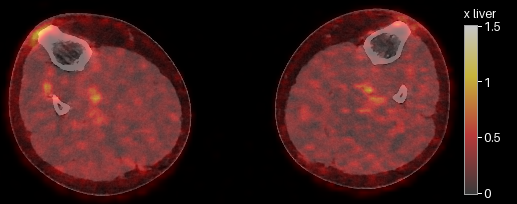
[18F]FDG PET/CT, axial view; fused image.
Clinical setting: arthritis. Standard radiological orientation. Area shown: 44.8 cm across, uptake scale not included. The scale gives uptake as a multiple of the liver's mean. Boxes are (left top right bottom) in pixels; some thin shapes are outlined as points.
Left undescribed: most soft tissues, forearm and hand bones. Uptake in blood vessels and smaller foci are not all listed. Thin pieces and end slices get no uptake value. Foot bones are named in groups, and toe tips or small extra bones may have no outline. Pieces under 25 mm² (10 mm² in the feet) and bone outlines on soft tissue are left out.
Lower legs.
The left fibula is at (394 84 407 103). Right fibula at (53 95 69 114). Left tibia, (363 21 410 64), mean uptake 0.1 times the liver's. The right tibia is at (38 26 92 71), mean uptake 0.1 times the liver's away from the focus.
Focal uptake at the edge of the right tibia, at (32 27 48 39): peak uptake 1.0 times the liver's mean. A blood vessel, other physiologic uptake, inflammation or a lesion can look like this.